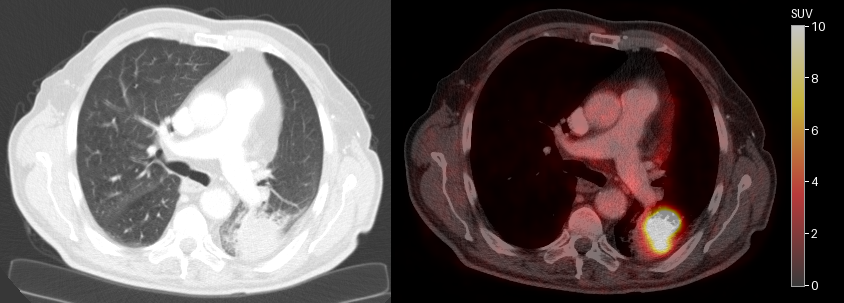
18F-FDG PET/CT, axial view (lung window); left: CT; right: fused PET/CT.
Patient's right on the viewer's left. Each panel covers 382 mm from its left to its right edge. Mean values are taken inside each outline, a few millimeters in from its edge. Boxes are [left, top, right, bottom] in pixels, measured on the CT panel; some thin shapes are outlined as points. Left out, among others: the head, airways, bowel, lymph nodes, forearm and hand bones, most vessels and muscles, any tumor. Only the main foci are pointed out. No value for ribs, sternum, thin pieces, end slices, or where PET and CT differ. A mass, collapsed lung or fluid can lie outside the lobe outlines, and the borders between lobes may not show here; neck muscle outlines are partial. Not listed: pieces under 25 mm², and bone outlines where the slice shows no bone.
The slice passes through the chest.
| Structure | Location | Uptake |
|---|---|---|
| left lower lobe | [220, 202, 256, 256] | - |
| right lower lobe | [99, 174, 180, 247] | SUVmean 0.4 |
| left upper lobe | [263, 53, 323, 244] | SUVmean 0.5 |
| right upper lobe | [76, 37, 228, 224] | SUVmean 0.4 |
| aorta | [190, 93, 225, 127] and [200, 188, 231, 218] | SUVmean 2.0 |
| pulmonary artery | outline 243,79 252,80 260,93 259,109 249,122 242,142 246,164 259,190 259,198 252,201 236,192 217,156 180,155 173,150 175,143 212,130 226,118 227,94 | SUVmean 1.8 |
| left deep back muscles | [189, 262, 225, 282] | SUVmean 0.6 |
| right deep back muscles | [141, 257, 179, 276] | SUVmean 0.7 |
| left scapula | outline 350,175 354,176 355,184 345,193 341,211 325,234 309,251 311,243 325,231 340,209 343,185 | - |
| right scapula | outline 39,152 46,153 49,157 51,162 50,191 60,212 72,225 75,239 71,238 71,228 57,210 48,191 47,169 36,155 | - |
| sternum | [194, 33, 227, 48] | - |
| vertebrae (parts of two levels) | [173, 208, 206, 238] and [149, 237, 182, 262] and outline 198,242 202,243 202,247 207,253 222,262 223,266 219,270 213,269 202,259 192,255 198,246 and [181, 259, 186, 278] | SUVmean 1.6 |
| right ribs | [67, 113, 77, 152] and [69, 174, 80, 204] and outline 86,228 91,228 107,242 120,248 117,250 120,255 99,250 87,235 and [146, 230, 173, 251] | - |
| left ribs | [263, 45, 282, 56] and [320, 106, 331, 152] and [313, 185, 326, 215] and outline 303,233 305,236 300,246 283,264 268,272 255,270 274,259 and [204, 236, 226, 262] | - |
A focus of increased uptake lies in the chest, left of the midline, next to the left upper lobe and the left lower lobe, at [245, 205, 288, 256]; peak above SUV 10, the top of the scale.